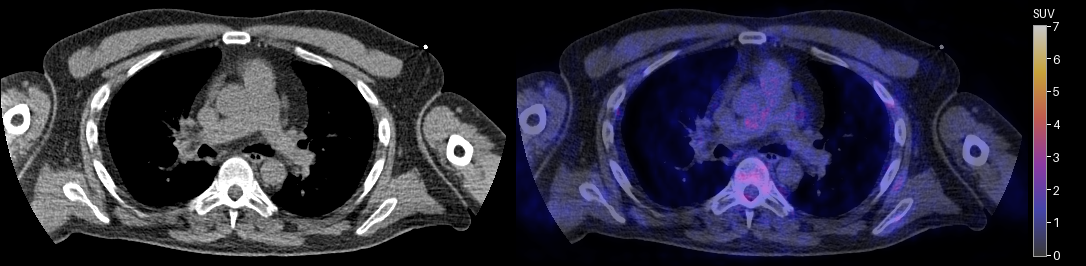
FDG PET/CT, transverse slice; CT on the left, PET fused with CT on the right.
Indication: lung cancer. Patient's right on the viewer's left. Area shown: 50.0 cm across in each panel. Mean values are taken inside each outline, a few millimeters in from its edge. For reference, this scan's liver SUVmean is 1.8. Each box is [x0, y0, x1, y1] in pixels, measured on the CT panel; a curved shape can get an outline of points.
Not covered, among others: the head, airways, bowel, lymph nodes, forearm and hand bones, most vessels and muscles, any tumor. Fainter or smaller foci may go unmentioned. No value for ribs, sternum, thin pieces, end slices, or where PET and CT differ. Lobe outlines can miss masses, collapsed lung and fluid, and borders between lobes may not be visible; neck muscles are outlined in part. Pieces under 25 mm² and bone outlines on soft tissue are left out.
Chest.
Outlined structures:
- Left lower lobe: [272, 156, 367, 217]; SUVmean about 0.4, well below the liver
- Right lower lobe: [107, 136, 217, 207]; SUVmean about 0.5, well below the liver
- Left upper lobe: [292, 62, 371, 160]; SUVmean about 0.4, well below the liver
- Right upper lobe: [106, 48, 220, 155]; SUVmean about 0.5, well below the liver
- Aorta: [215, 85, 245, 115] and [260, 158, 285, 184]; SUVmean about 1.3, below the liver
- Pulmonary artery: outline 244,59 257,59 270,68 277,120 296,146 310,154 308,163 284,158 259,130 214,143 198,138 201,130 234,116 248,103 248,90 235,72 235,65; SUVmean about 1.3, below the liver
- Left deep back muscles: [238, 211, 279, 235]; SUVmean about 1.0
- Right deep back muscles: [188, 208, 228, 234]; SUVmean about 0.8
- Left humerus: [447, 134, 472, 165]; SUVmean about 0.9
- Right humerus: [4, 104, 29, 134]; SUVmean about 0.7
- Left scapula: outline 389,198 394,198 396,201 390,212 365,231 358,233 357,230; SUVmean about 1.0
- Right scapula: outline 69,182 77,184 89,201 108,220 101,220 86,203 69,198 64,192 64,186; SUVmean about 0.8
- Sternum: [223, 31, 249, 43]
- Vertebrae (parts of two levels): outline 229,159 242,159 250,167 253,178 250,194 268,208 270,215 264,217 247,204 231,206 227,203 217,204 203,214 198,212 197,208 206,199 220,192 218,175 and [231, 210, 236, 226]; SUVmean about 1.2
- Right ribs: [127, 51, 160, 75] and [92, 87, 108, 109] and [87, 122, 96, 149] and [95, 162, 122, 201] and [191, 181, 217, 208]
- Left ribs: [298, 48, 331, 67] and [358, 82, 377, 104] and [378, 121, 388, 144] and [360, 161, 382, 198] and [253, 184, 276, 211]